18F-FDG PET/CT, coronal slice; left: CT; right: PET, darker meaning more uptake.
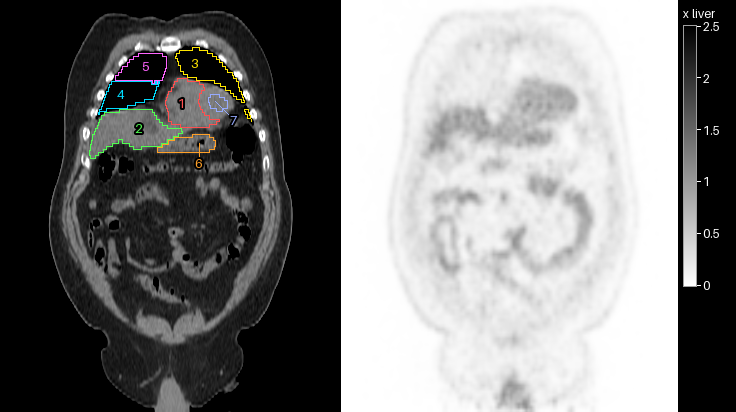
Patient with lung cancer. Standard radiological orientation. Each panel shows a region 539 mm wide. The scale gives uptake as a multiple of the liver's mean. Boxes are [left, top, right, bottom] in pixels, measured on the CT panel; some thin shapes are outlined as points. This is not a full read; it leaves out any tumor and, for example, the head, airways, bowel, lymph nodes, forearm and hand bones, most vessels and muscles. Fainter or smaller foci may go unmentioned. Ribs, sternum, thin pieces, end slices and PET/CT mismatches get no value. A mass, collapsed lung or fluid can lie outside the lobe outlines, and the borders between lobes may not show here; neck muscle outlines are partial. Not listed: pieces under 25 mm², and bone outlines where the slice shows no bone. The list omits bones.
The plane lies in the front part of the trunk.
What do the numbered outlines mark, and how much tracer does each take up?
1: right ventricle, about 0.7 x liver
2: liver, here 0.8 times the whole liver's mean
3: upper lobe of the left lung, about 0.2 x liver
4: middle lobe of the right lung, about 0.2 x liver
5: upper lobe of the right lung, about 0.2 x liver
6: stomach with its contents, about 0.6 x liver
7: left ventricle, about 0.8 x liver
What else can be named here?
Heart muscle: [199, 87, 233, 118]